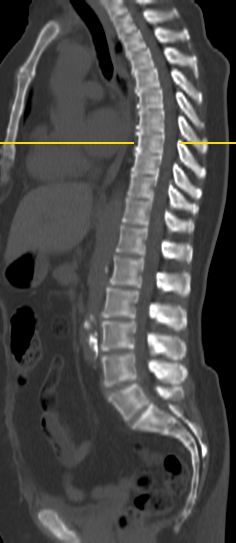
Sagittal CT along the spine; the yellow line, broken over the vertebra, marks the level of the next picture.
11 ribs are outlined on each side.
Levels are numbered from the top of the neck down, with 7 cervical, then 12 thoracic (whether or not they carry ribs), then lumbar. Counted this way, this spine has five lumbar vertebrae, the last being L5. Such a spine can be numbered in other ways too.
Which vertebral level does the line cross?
The line runs through the body of T8.
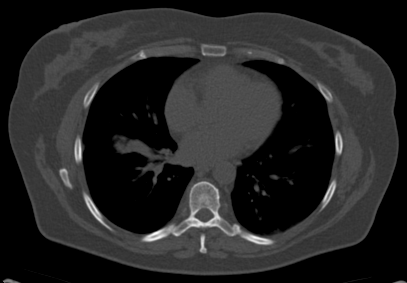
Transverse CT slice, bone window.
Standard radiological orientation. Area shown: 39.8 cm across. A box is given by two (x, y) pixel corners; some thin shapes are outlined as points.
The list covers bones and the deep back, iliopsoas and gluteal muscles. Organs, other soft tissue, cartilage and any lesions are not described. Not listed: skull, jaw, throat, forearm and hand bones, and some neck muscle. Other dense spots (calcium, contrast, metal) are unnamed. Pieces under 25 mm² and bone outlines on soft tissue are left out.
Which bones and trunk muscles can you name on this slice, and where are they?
The part of T7 is at (200, 235)-(205, 252). The T8 vertebra is at (174, 181)-(234, 236). Left rib 4: (277, 58)-(284, 63). Left rib 5: (317, 83)-(331, 102). The left rib 6 is at (336, 132)-(342, 155). The left rib 7 is at (319, 180)-(335, 211). The left rib 8 is at (231, 223)-(271, 243). Right rib 4: (131, 50)-(145, 60). Right rib 5: (83, 83)-(97, 108). The right rib 6 is at (75, 136)-(81, 163). Right rib 7 at (85, 193)-(113, 231). Right rib 8 at (143, 222)-(176, 240). Sternum at (201, 45)-(225, 55). Right scapula at (59, 168)-(72, 188). Left paraspinal muscles: (208, 230)-(248, 252). Right paraspinal muscles: (160, 230)-(198, 251).